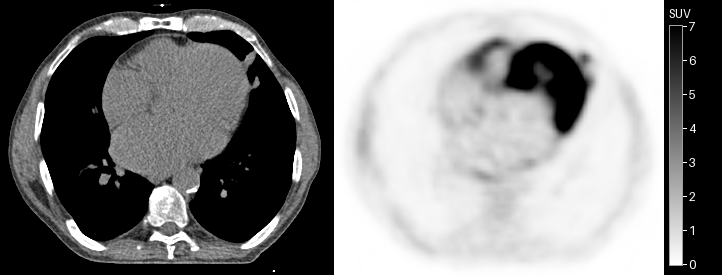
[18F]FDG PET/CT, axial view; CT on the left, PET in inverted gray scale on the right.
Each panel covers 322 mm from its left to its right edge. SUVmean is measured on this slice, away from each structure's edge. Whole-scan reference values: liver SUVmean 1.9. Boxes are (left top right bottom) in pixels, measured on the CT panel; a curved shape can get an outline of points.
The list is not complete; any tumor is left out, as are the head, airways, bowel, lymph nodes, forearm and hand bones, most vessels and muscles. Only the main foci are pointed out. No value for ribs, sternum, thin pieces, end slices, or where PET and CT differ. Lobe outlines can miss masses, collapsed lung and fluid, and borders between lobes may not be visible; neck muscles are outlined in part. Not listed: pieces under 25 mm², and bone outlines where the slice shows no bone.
Thoracic level.
Left lower lobe, (190 131 294 240), SUVmean 0.3, well below the liver. The right lower lobe is at (44 143 152 239), SUVmean 0.4, well below the liver. The right middle lobe is at (41 31 151 154), SUVmean 0.3, well below the liver. The left upper lobe is at (227 57 294 150) and (189 31 251 59), SUVmean 0.6, well below the liver. The myocardium is at outline 207,43 222,44 234,52 245,66 249,80 248,102 239,123 222,147 212,153 204,151 223,130 238,96 238,77 232,64 222,54 207,53 200,61 197,76 188,90 170,88 190,57, above SUV 7, the top of the scale. Left atrium, (115 120 208 174), SUVmean 1.1, below the liver. Right atrium, (103 66 151 123), SUVmean 1.5, below the liver. The left ventricle is at (169 54 237 145), SUVmean 4.4, well above the liver. The right ventricle is at (133 38 202 91), SUVmean 3.9, well above the liver. Aorta, (173 168 200 191), SUVmean 1.1, below the liver. Left deep back muscles, (176 245 220 257), SUVmean 0.8. Right deep back muscles (120 243 165 257): SUVmean 0.9. Sternum: (142 17 182 29). Vertebrae (parts of two levels), (149 186 186 227) and outline 181,231 194,240 197,246 195,250 192,250 189,243 183,239 176,240 172,244 159,239 150,240 150,237 156,232 166,237 172,237 and (167 245 174 256), SUVmean 1.4. Right ribs at (49 46 74 74) and (35 104 43 139) and (41 161 52 194) and outline 67,221 74,221 81,234 106,246 106,248 96,250 79,242 70,231. Left ribs at (247 37 271 65) and (286 89 299 119) and (292 151 300 180) and outline 273,218 277,218 276,224 260,242 252,247 241,248 241,245 262,231.